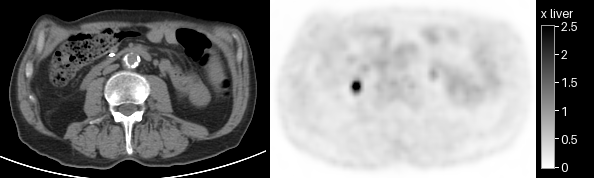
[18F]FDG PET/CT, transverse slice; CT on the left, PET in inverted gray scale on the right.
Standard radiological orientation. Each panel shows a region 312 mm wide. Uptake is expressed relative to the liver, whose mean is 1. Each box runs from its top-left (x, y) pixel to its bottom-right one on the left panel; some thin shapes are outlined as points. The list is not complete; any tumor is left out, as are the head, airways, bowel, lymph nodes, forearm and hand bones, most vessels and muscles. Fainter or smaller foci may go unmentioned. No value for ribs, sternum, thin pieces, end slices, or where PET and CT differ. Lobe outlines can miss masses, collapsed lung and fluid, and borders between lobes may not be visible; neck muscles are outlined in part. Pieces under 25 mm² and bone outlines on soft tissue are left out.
The slice passes through the abdomen.
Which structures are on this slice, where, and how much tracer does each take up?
The spleen is at (212, 63) to (221, 79). The aorta is at (122, 53) to (139, 67). The IVC is at (104, 64) to (116, 72). Left paraspinal muscles (134, 122) to (185, 156): about 0.3 x liver. Right paraspinal muscles (73, 125) to (124, 156): about 0.3 x liver. Left psoas muscle, (149, 77) to (170, 112), about 0.3 x liver. Right psoas muscle (85, 80) to (102, 115): about 0.3 x liver outside the focus. The vertebra is at (105, 73) to (148, 105) and outline (111, 110) (127, 117) (136, 112) (142, 112) (140, 120) (135, 120) (130, 127) (130, 153) (126, 148) (125, 125) (121, 120) (115, 120), about 0.6 x liver.
A focus of increased uptake lies over the right psoas muscle, at (82, 83) to (89, 89); peak above the display maximum of 2.5 x liver.